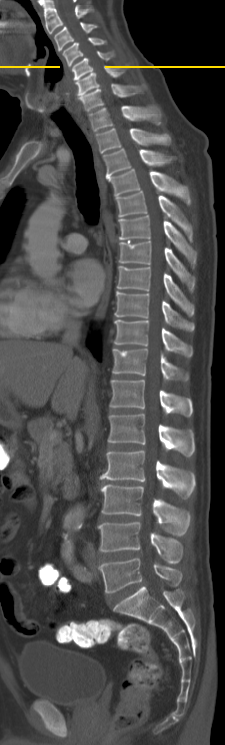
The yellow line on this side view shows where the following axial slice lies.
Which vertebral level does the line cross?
Level: C5.
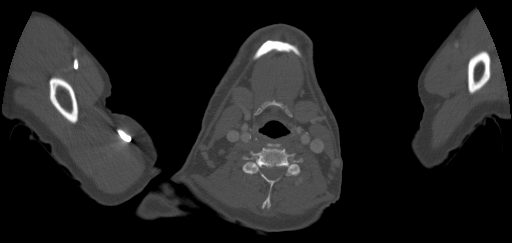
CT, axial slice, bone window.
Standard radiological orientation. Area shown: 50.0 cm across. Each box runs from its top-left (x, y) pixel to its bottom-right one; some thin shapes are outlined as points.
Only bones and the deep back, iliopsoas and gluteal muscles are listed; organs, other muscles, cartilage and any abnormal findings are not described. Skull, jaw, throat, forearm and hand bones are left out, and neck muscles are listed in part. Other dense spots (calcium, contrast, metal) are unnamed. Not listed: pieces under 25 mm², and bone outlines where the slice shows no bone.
Structures:
- C5 vertebra: (251, 148) to (294, 167) and (288, 168) to (299, 174) and (294, 158) to (302, 162) and (243, 168) to (253, 173)
- Part of C6: (243, 161) to (257, 170) and (263, 197) to (270, 207) and (261, 174) to (274, 187) and (289, 164) to (297, 168)
- Left humerus: (467, 50) to (490, 94)
- Right humerus: (49, 74) to (78, 123)
- Left deep back muscles (part): (277, 183) to (296, 203)
- Right deep back muscles (part): (238, 183) to (257, 200)